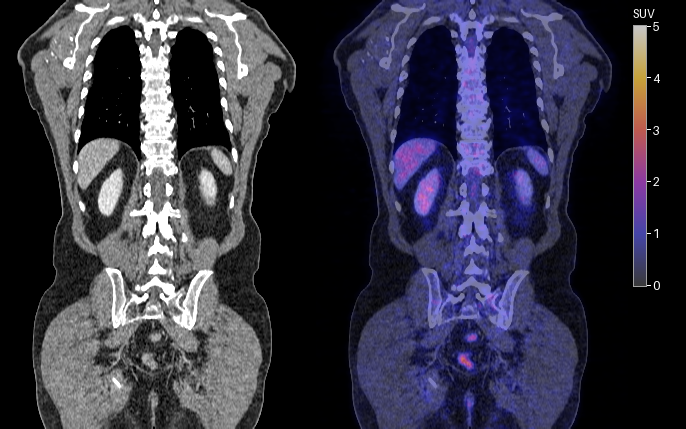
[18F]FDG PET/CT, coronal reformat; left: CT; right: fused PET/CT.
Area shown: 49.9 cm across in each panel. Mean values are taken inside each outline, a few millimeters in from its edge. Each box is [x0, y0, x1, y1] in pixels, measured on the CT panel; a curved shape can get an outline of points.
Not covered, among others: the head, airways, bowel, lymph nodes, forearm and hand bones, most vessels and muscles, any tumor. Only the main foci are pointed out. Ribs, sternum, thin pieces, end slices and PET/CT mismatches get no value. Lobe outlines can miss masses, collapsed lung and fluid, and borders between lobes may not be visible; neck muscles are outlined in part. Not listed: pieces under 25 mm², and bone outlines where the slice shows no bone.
The plane lies in the back part of the trunk.
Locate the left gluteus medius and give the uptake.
At [197, 279, 219, 321]; SUVmean 0.5.
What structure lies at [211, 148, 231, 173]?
Spleen, SUVmean 1.2.
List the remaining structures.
Right gluteus maximus: [45, 300, 107, 428] and [112, 395, 125, 406]; SUVmean 0.4
Right lower lobe: [79, 41, 140, 156]; SUVmean 0.3
Left ribs: [188, 19, 201, 21] and [168, 32, 175, 36] and [207, 32, 215, 40] and [164, 45, 168, 53] and [214, 47, 220, 55] and [165, 58, 167, 66] and [218, 62, 223, 70] and [166, 73, 168, 80] and [219, 79, 225, 89] and [167, 86, 170, 93] and [221, 97, 226, 110] and [169, 101, 171, 111] and [170, 118, 173, 128] and [226, 120, 231, 132] and [172, 142, 174, 147] and [232, 148, 236, 160] and [174, 167, 176, 171] and [230, 197, 232, 207]
Right deep back muscles: [120, 229, 149, 284] and [132, 0, 153, 20]; SUVmean 0.6
Right ischium: [112, 377, 121, 387]
Right gluteus medius: [91, 274, 111, 316]; SUVmean 0.5
Sacrum: [122, 292, 162, 323] and [159, 288, 182, 325]; SUVmean 0.9
Left ilium: [183, 270, 211, 329]; SUVmean 0.8
Right scapula: outline 77,4 82,4 86,7 100,7 101,9 107,4 107,6 103,10 95,12 89,21 82,24 77,37 73,65 72,68 68,68 63,62 75,48 75,37 80,24 88,18 86,12 77,10; SUVmean 0.5
Left kidney: [199, 169, 215, 205]
Left upper lobe: [185, 28, 194, 31]
Right upper lobe: [97, 26, 133, 50]; SUVmean 0.3
Left deep back muscles: [163, 244, 189, 273] and [159, 0, 179, 20]; SUVmean 0.7
Right ilium: [106, 268, 125, 327]; SUVmean 0.8
Right kidney: [97, 169, 121, 214]; SUVmean 1.7
Left lower lobe: [169, 30, 229, 156]; SUVmean 0.4
Liver: [77, 139, 119, 188]; SUVmean 1.5
Left scapula: outline 207,11 208,13 217,13 218,15 233,15 234,13 242,13 244,15 244,18 242,18 241,20 233,21 232,27 236,34 237,42 240,47 240,63 245,64 246,66 245,76 241,76 240,78 238,78 237,74 237,60 239,51 238,47 235,44 235,34 231,29 229,29 227,24 221,18 219,18 218,16 210,16 209,14 207,14; SUVmean 0.5
Right ribs: [108, 17, 123, 23] and [135, 30, 141, 36] and [91, 37, 98, 48] and [139, 45, 144, 53] and [86, 56, 92, 66] and [141, 58, 143, 66] and [83, 71, 90, 81] and [141, 73, 143, 80] and [80, 88, 86, 98] and [141, 105, 143, 111] and [79, 107, 82, 117] and [141, 124, 143, 128] and [75, 131, 79, 141] and [73, 161, 76, 171] and [79, 202, 83, 211]
Left gluteus maximus: [182, 307, 258, 428]; SUVmean 0.4
Vertebrae (parts of 17 levels): [155, 0, 157, 3] and [153, 9, 158, 18] and outline 136,13 139,13 145,24 152,21 166,24 171,15 175,15 176,18 174,23 167,24 165,31 159,27 152,27 144,31 143,22 135,20 134,15 and [144, 30, 151, 40] and [159, 30, 165, 40] and [143, 47, 164, 61] and [143, 62, 166, 76] and [143, 77, 167, 91] and [143, 92, 168, 106] and [144, 107, 168, 123] and [144, 124, 170, 138] and [143, 141, 172, 158] and [144, 157, 173, 175] and [143, 184, 149, 196] and [166, 184, 171, 194] and outline 146,200 151,202 151,209 157,215 162,211 167,200 172,210 178,210 179,216 168,214 166,217 166,235 163,235 160,231 157,220 154,221 153,233 147,233 147,215 145,213 130,214 132,210 140,210 and [143, 225, 145, 237] and [167, 225, 175, 241] and [182, 234, 187, 241] and [148, 236, 168, 254] and [149, 259, 165, 273] and outline 153,277 156,277 161,283 168,283 170,285 170,289 167,293 165,293 163,288 158,284 151,284 145,289 141,289 141,287 146,283 149,283; SUVmean 1.1